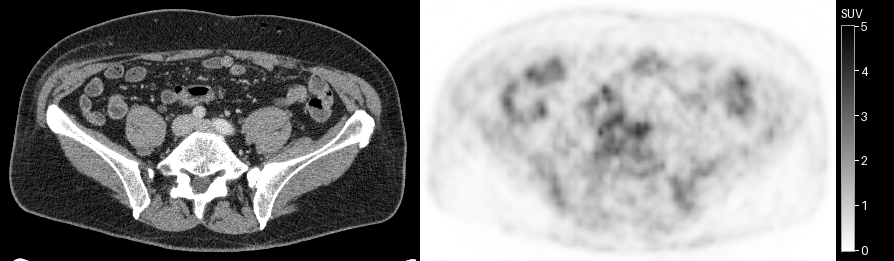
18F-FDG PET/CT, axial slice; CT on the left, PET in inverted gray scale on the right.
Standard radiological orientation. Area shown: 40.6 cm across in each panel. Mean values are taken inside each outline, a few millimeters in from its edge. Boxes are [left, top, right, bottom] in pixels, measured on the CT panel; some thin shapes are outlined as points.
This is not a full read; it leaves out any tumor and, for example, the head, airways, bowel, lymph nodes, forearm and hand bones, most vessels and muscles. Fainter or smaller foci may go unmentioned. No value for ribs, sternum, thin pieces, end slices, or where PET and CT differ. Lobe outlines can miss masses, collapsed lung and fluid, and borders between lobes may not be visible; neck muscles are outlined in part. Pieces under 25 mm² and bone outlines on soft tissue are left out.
Pelvis.
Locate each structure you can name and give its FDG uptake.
Left iliac artery: [214, 118, 235, 133]. Right iliac artery at [193, 107, 204, 118]. Left common iliac vein: [194, 119, 218, 133]. The right common iliac vein is at [171, 114, 193, 135], mean SUV 2.6. Left paraspinal muscles, [210, 199, 253, 232], mean SUV 1.0. Right paraspinal muscles [146, 191, 193, 229]: mean SUV 1.1. The left gluteus medius is at outline 348,145 355,145 356,155 344,172 285,206 277,206 283,188 297,174, mean SUV 0.7. The right gluteus medius is at outline 59,138 82,145 112,168 121,182 124,198 120,200 110,187 69,160 57,144, mean SUV 0.7. Left psoas muscle, [242, 108, 289, 152], mean SUV 0.9. The left iliacus muscle is at outline 343,118 346,120 332,140 295,157 274,160 280,151 302,139 318,138, mean SUV 0.8. Right psoas muscle [126, 107, 164, 149]: mean SUV 1.0. Right iliacus muscle at outline 85,128 104,134 106,138 121,145 127,153 117,152 105,146 92,135 89,135. The left iliac bone is at outline 359,110 373,121 367,143 361,147 356,143 340,147 297,170 279,188 269,218 260,227 254,212 254,196 263,168 268,164 301,158 329,144, mean SUV 1.6. Right iliac bone outline 51,105 56,105 89,138 135,162 149,198 149,203 136,218 116,170 90,147 51,129 46,120: mean SUV 1.5. Sacrum: [248, 168, 261, 186]. Vertebra [157, 133, 247, 217]: mean SUV 2.1.